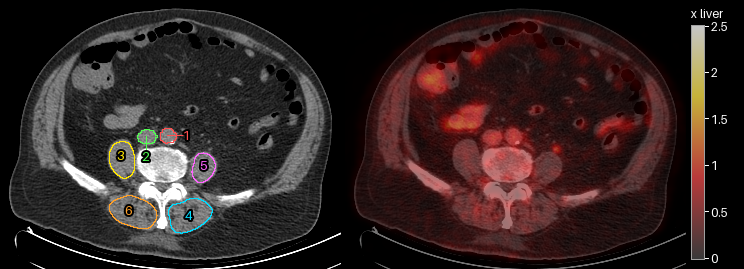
FDG PET/CT, axial slice; left: CT; right: fused PET/CT.
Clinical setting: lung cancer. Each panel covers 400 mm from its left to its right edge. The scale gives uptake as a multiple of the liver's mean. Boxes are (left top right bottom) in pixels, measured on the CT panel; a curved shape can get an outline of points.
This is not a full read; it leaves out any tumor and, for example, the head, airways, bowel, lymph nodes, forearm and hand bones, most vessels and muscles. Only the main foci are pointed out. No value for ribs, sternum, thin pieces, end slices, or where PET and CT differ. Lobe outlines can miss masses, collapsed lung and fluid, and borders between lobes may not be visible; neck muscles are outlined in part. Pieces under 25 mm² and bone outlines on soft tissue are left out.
Level of the iliac crests.
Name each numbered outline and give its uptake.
1: aorta, mean uptake 0.9 times the liver's
2: inferior vena cava, mean uptake 0.9 times the liver's
3: right psoas, mean uptake 0.4 times the liver's
4: left deep back muscles, mean uptake 0.4 times the liver's
5: left psoas, mean uptake 0.3 times the liver's
6: right deep back muscles, mean uptake 0.5 times the liver's
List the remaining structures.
Left ilium: (222 191 252 203)
Right ilium: outline 65,161 104,187 96,192 81,185 64,168
Vertebrae (parts of two levels): (138 147 186 182) and (139 183 148 194) and (173 184 185 195) and outline 150,186 161,194 171,188 180,193 180,198 171,198 164,205 166,224 163,228 158,227 161,216 158,202 151,196 146,197; mean uptake 0.7 times the liver's